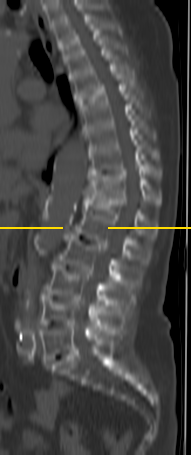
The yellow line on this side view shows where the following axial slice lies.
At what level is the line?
The slice is at L1.
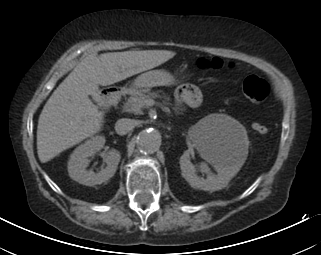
Axial CT, soft-tissue window.
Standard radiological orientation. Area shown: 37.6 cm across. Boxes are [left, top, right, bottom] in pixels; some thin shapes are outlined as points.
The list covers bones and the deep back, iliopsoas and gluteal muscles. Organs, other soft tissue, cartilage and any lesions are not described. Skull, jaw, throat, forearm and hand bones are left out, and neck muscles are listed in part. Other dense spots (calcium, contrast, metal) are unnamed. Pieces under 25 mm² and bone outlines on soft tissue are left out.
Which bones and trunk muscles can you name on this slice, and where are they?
Part of T12: outline 133,205 143,211 149,209 151,206 155,208 146,218 146,229 140,228 141,219 131,208. The L1 vertebra is at [126, 160, 160, 210]. Left deep back muscles: [150, 209, 204, 231]. Right deep back muscles at [78, 210, 137, 228]. Right ribs: [45, 86, 50, 91] and [27, 110, 33, 133] and [44, 174, 60, 193] and [92, 206, 110, 211]. Left ribs: [282, 128, 288, 140] and [241, 178, 260, 197] and [181, 206, 202, 211].